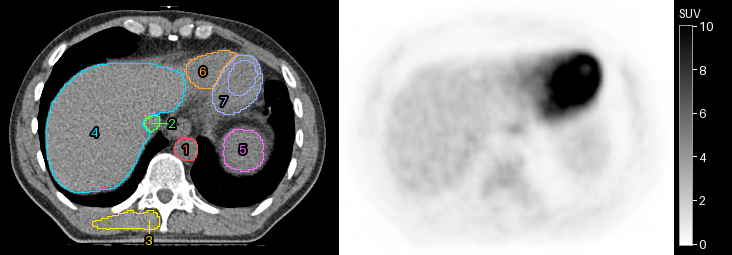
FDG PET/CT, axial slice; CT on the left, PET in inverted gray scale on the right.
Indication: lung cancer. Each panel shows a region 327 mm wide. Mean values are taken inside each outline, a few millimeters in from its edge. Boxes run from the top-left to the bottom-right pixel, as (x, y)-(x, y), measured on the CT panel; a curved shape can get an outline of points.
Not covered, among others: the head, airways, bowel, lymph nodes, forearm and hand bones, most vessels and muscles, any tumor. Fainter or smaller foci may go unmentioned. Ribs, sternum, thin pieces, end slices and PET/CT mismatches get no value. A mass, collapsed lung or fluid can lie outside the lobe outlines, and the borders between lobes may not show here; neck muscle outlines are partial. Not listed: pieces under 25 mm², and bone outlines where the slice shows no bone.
Level of the lung bases and upper abdomen.
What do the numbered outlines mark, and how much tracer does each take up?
1: aorta, SUVmean about 0.9, below the liver
2: inferior vena cava
3: right deep back muscles, SUVmean about 0.9
4: liver, SUVmean about 2.2
5: spleen, SUVmean about 2.0, similar to the liver
6: right ventricle, SUVmean about 6.7, well above the liver
7: myocardium, peak over SUV 10, where the scale ends
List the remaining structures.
Left lower lobe: outline (271, 81) (285, 86) (293, 110) (293, 143) (282, 177) (270, 194) (249, 205) (223, 206) (210, 202) (201, 194) (190, 174) (197, 160) (198, 138) (203, 136) (209, 141) (220, 166) (229, 175) (253, 176) (260, 172) (271, 159) (275, 146) (275, 130) (269, 122) (271, 107) (266, 102) (266, 84); SUVmean about 0.5, well below the liver
Right lower lobe: outline (158, 133) (166, 145) (149, 158) (136, 188) (120, 202) (105, 206) (83, 205) (73, 202) (58, 189) (57, 186) (77, 196) (120, 189) (134, 175) (146, 147) and outline (103, 58) (73, 72) (52, 96) (43, 123) (43, 155) (38, 115) (41, 95) (53, 67) (92, 63); SUVmean about 0.8, well below the liver
Right middle lobe: (55, 27)-(137, 66); SUVmean about 0.3, well below the liver
Left ventricle: (229, 61)-(256, 94); over SUV 10, where the scale ends
Left deep back muscles: (169, 212)-(240, 232); SUVmean about 1.1
Vertebra: (138, 154)-(192, 230); SUVmean about 2.4
Right ribs: (49, 46)-(65, 65) and (35, 83)-(42, 100) and (32, 120)-(37, 132) and (38, 152)-(45, 171) and (111, 185)-(143, 212) and (58, 192)-(76, 209)
Left ribs: (283, 67)-(294, 86) and (295, 100)-(302, 117) and (297, 130)-(302, 146) and (287, 160)-(294, 179) and (186, 185)-(219, 213) and (252, 200)-(271, 215)